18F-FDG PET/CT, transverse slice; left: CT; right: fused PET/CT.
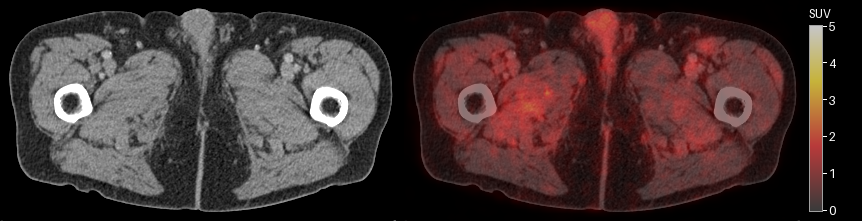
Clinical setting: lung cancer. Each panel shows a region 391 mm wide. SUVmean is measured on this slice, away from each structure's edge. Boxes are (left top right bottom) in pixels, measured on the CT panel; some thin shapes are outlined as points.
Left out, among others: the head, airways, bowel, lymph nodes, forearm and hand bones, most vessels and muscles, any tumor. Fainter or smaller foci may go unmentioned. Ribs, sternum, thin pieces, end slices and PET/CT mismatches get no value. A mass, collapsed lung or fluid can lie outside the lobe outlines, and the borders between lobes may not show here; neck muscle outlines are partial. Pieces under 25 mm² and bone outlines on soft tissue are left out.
Upper thighs.
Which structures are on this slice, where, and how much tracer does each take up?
Outlined structures:
- Left gluteus maximus: (242 140 342 195); SUVmean 0.6
- Right gluteus maximus: (56 140 156 192); SUVmean 0.6
- Left femur: (310 86 347 126); SUVmean 0.5
- Right femur: (54 83 92 122); SUVmean 0.5